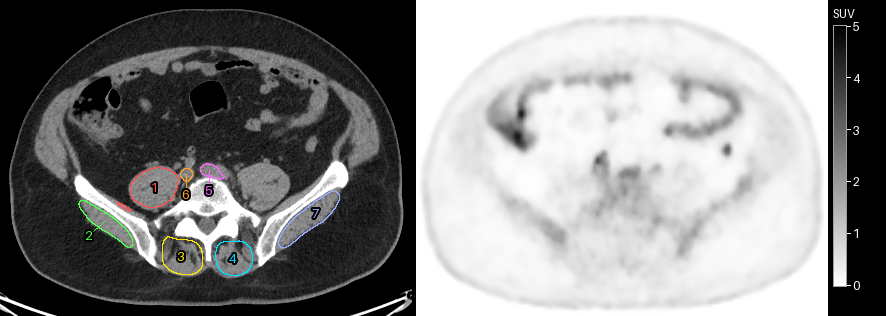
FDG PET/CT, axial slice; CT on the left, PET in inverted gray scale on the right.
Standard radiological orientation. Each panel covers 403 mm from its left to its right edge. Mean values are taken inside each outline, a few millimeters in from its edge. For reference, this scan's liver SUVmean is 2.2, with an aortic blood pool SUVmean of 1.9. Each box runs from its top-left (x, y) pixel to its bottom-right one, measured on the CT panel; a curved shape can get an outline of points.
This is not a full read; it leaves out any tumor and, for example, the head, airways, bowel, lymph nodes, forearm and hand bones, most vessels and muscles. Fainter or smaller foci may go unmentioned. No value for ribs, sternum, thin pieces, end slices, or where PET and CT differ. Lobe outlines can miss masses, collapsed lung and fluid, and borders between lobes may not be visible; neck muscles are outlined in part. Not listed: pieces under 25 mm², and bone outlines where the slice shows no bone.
Level of the iliac crests.
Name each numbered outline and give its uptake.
1: right psoas and iliacus, SUVmean about 0.5
2: right gluteus medius, SUVmean about 0.6
3: right deep back muscles, SUVmean about 0.6
4: left deep back muscles, SUVmean about 0.5
5: left common iliac vein
6: right common iliac vein
7: left gluteus medius, SUVmean about 0.5
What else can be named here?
Left iliac artery: (218, 165) to (231, 177)
Right iliac artery: (184, 157) to (194, 167)
Left psoas: (237, 163) to (285, 207); SUVmean about 0.5
Left iliacus: (275, 198) to (293, 211)
Left ilium: outline (333, 161) (345, 167) (346, 183) (329, 190) (293, 215) (280, 230) (274, 253) (259, 265) (256, 246) (269, 218) (307, 195); SUVmean about 1.3
Right ilium: outline (77, 175) (81, 175) (113, 205) (145, 223) (156, 247) (153, 257) (156, 266) (139, 253) (134, 236) (124, 224) (76, 190) (74, 181); SUVmean about 1.2
Sacrum: (252, 218) to (259, 226) and (155, 221) to (159, 227)
Vertebra: (164, 179) to (255, 218) and outline (222, 220) (230, 226) (232, 235) (220, 235) (210, 244) (208, 260) (205, 245) (199, 238) (179, 233) (190, 221) (200, 234) (208, 236) (215, 232); SUVmean about 1.4
Further areas of uptake in the abdomen or pelvis: (98, 133) to (104, 142); peak SUV 4.5 in this picture.